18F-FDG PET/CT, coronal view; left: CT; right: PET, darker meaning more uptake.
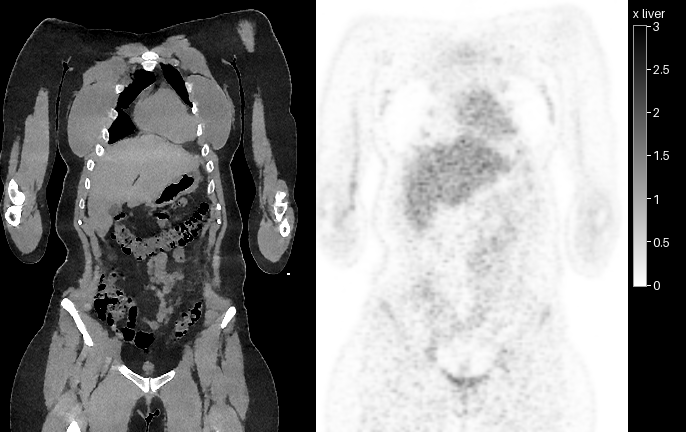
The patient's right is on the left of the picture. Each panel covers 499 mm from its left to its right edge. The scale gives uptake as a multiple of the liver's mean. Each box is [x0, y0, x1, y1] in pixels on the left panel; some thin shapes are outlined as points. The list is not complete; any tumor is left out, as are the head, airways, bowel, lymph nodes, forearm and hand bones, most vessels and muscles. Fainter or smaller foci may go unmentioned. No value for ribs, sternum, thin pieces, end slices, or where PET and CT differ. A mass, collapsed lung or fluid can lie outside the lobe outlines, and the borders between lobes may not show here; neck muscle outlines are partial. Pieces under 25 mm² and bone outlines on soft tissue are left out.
The plane lies in the front part of the trunk.
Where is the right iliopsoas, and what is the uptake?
At [79, 315, 111, 397]; mean uptake 0.2 times the liver's.
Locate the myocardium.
At [180, 116, 195, 139].
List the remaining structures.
Left external iliac or femoral vein: [181, 353, 189, 370]
Left ribs: [185, 82, 190, 90] and [192, 102, 196, 113] and [197, 125, 201, 135] and [202, 144, 208, 154] and [207, 161, 213, 170] and [208, 180, 213, 191] and [218, 204, 219, 209]
Urinary bladder: [142, 362, 153, 374]
Right upper lobe: [123, 70, 153, 90]
Left ilium: [221, 306, 235, 327]
Right middle lobe: outline 140,87 143,88 137,92 134,98 126,106 121,107 121,110 129,117 134,128 129,133 109,141 108,129 118,115 116,107 119,94 122,91 139,89; mean uptake 0.2 times the liver's
Right gluteus minimus: [65, 312, 76, 344]; mean uptake 0.2 times the liver's
Right ventricle: [135, 86, 187, 141]; mean uptake 0.8 times the liver's
Right ilium: outline 63,298 68,298 72,303 92,344 86,344 74,318 61,305; mean uptake 0.5 times the liver's
Right femur: [66, 420, 79, 431]
Right humerus: [9, 179, 23, 204]; mean uptake 0.2 times the liver's
Right external iliac or femoral vein: [112, 342, 120, 356]
Sternum: [141, 51, 157, 70]
Left upper lobe: outline 161,64 170,65 179,72 191,104 186,103 169,83
Right external iliac artery: [112, 336, 117, 344]
Stomach: [145, 170, 199, 206]; mean uptake 0.3 times the liver's
Gallbladder: [107, 204, 120, 215]
Left pubic bone: [149, 370, 174, 391]; mean uptake 1.0 times the liver's
Left external iliac or femoral artery: [185, 345, 191, 356]
Left humerus: [276, 191, 285, 200]
Liver: [87, 134, 198, 236]; mean uptake on this slice 1.0 times the whole liver's mean
Left iliopsoas: [193, 317, 217, 390]; mean uptake 0.2 times the liver's
Right ribs: [116, 85, 118, 93] and [102, 129, 107, 140] and [96, 144, 102, 154] and [87, 160, 93, 169] and [84, 177, 88, 188] and [79, 199, 82, 206]
Right pubic bone: [119, 366, 148, 391]; mean uptake 1.0 times the liver's